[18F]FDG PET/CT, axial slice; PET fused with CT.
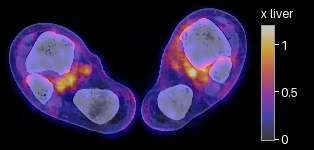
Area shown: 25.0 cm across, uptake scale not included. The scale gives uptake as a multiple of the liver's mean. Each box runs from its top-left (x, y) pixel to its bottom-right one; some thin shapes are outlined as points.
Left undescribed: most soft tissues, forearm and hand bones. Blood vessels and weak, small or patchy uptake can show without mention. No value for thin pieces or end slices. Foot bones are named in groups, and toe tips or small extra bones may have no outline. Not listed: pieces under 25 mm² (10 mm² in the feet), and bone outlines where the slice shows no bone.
The slice passes through the ankles or feet.
Outlined structures:
Left fibula: (209, 56) to (232, 82); mean uptake 0.2 times the liver's
Right fibula: (27, 74) to (52, 104); mean uptake 0.2 times the liver's
Left tibia: (180, 19) to (230, 70); mean uptake 0.1 times the liver's
Right tibia: (25, 31) to (75, 78); mean uptake 0.1 times the liver's
Left tarsal bones: (157, 85) to (192, 119); mean uptake 0.1 times the liver's
Right tarsal bones: (73, 89) to (118, 124); mean uptake 0.1 times the liver's
Focal uptake in the left ankle or foot, next to the left tibia, at (184, 58) to (207, 80): peak over 1.2 x liver, where the scale ends. There is a focus of increased uptake in the right ankle or foot, next to the right tibia (peak uptake 1.1 times the liver's mean), at (56, 74) to (75, 90). A blood vessel, other physiologic uptake, inflammation or a lesion can look like this.